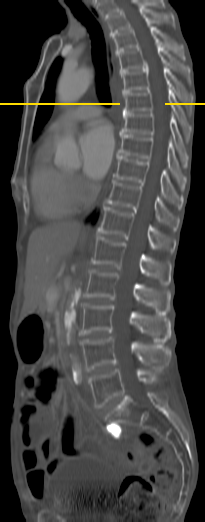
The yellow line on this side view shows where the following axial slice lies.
Level: T7.
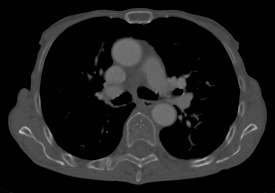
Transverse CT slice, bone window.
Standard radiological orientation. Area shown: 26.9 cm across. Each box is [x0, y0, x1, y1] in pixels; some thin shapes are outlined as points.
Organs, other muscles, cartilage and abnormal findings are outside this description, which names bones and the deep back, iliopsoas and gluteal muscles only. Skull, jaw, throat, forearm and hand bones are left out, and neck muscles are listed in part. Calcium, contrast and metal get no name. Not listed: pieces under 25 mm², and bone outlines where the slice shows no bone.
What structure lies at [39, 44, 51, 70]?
Right 3rd rib.
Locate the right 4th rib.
At [35, 93, 40, 113].
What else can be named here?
Right deep back muscles: [112, 162, 134, 178]
Left 7th rib: [190, 156, 212, 166]
Left deep back muscles: [144, 164, 169, 177]
Right 6th rib: [62, 153, 75, 166]
Right 5th rib: [44, 127, 52, 144]
T7 vertebra: [127, 113, 155, 146] and [107, 153, 158, 169]
Left 5th rib: [238, 102, 243, 115]
Left scapula: [216, 123, 256, 162]
Part of T6: [136, 171, 140, 181]
Right scapula: [19, 126, 64, 164]
Left 6th rib: [226, 125, 234, 146]
Left 3rd rib: [224, 45, 235, 63]
Left 4th rib: [238, 77, 245, 90]
Sternum: [125, 11, 152, 22]
Right 7th rib: [86, 157, 111, 169]